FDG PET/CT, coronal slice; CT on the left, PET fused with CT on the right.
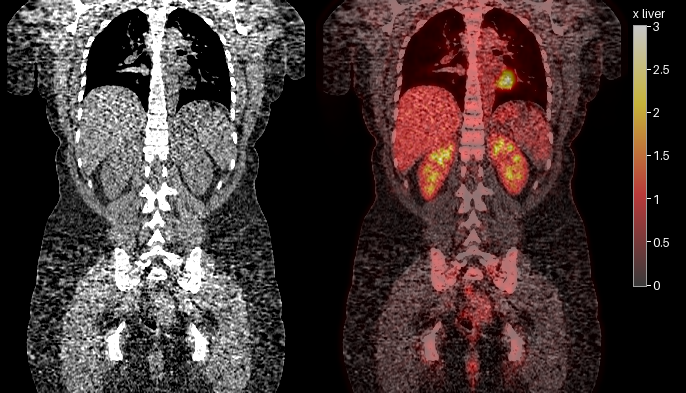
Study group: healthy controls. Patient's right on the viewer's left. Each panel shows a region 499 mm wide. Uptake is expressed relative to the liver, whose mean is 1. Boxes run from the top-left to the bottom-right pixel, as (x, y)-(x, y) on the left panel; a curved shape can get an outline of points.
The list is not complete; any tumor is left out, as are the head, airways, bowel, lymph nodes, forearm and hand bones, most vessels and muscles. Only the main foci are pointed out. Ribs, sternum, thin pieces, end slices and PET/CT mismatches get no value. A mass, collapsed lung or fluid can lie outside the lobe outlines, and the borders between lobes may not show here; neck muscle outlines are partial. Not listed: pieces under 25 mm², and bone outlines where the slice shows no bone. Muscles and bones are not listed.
The plane lies in the back part of the trunk.
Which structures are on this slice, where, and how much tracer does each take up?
| Structure | Location | Uptake |
|---|---|---|
| left kidney | (175, 135)-(212, 194) | about 1.4 x liver |
| right kidney | (101, 142)-(135, 198) | about 1.5 x liver |
| liver | (79, 88)-(142, 175) | here 1.0 times the whole liver's mean |
| lower lobe of the left lung | (175, 63)-(230, 112) | about 0.4 x liver |
| lower lobe of the right lung | (83, 57)-(148, 110) and (143, 57)-(150, 69) | about 0.4 x liver |
| upper lobe of the left lung | (166, 10)-(226, 66) | about 0.4 x liver |
| upper lobe of the right lung | (88, 10)-(146, 59) | about 0.3 x liver |
| spleen | (197, 110)-(234, 169) | about 0.7 x liver |
| stomach with its contents | (175, 103)-(211, 132) | about 0.8 x liver |
| aorta | (166, 31)-(181, 112) | about 0.8 x liver |
Increased uptake in or close to the left kidney lies at (179, 142)-(185, 153), (191, 145)-(195, 149) and (198, 157)-(202, 160); brightest of these: up to 2.5 x liver. On PET there is increased uptake at (113, 176)-(117, 179) and (116, 150)-(132, 163), in or next to the right kidney (brightest of these: up to 2.8 x liver).